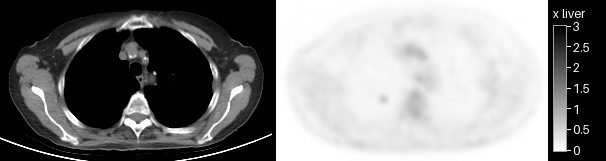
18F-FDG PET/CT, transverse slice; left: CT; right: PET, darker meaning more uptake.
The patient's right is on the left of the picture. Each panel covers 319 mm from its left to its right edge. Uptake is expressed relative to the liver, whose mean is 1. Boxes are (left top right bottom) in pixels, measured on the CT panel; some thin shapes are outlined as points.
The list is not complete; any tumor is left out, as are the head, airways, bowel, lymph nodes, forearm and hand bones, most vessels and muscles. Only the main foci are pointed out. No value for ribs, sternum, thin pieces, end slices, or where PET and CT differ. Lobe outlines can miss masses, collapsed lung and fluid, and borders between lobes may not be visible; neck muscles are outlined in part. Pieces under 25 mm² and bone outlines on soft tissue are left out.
The slice passes through the chest.
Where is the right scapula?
Outline 32,87 42,90 48,114 67,133 75,137 76,142 62,138 61,129 48,116 43,100 32,90.
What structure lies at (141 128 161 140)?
Left paraspinal muscles.
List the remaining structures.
Upper lobe of the right lung: (66 31 139 127); about 0.1 x liver
Right ribs: (77 35 90 50) and (59 78 63 94) and (65 110 82 127)
Upper lobe of the left lung: (135 28 212 126); about 0.1 x liver
Left scapula: outline 238,86 242,87 241,90 231,98 226,114 212,128 210,132 211,137 200,141 210,128 223,116 227,109 231,91
Sternum: (124 17 150 28)
Vertebra: (126 93 148 114) and (125 121 150 135); about 0.7 x liver
Right paraspinal muscles: (113 128 134 141)
Left ribs: (181 31 196 44) and (210 64 216 77) and (209 92 217 110) and (150 117 189 132)